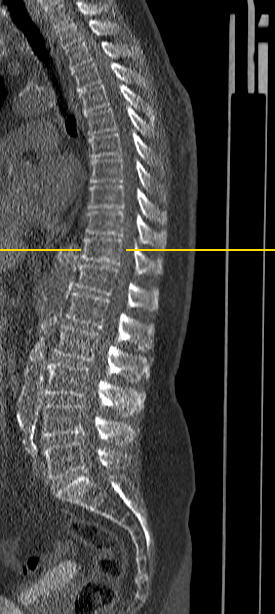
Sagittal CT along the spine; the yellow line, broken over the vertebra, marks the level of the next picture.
Level: T11.
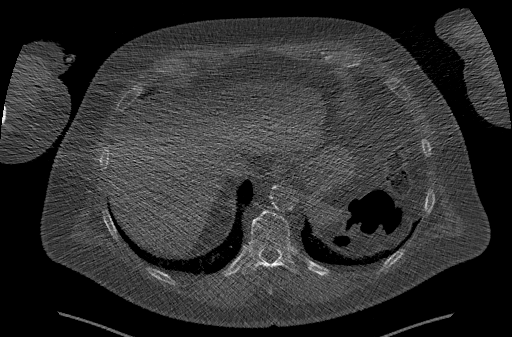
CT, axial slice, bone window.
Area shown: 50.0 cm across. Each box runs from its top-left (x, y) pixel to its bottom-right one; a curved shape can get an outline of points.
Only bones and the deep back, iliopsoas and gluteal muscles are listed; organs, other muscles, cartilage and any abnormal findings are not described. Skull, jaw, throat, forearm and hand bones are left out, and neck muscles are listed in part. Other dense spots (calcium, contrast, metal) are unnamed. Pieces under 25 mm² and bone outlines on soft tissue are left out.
| Structure | Location |
|---|---|
| T11 vertebra | (242, 212) to (298, 273) |
| left 8th rib | (421, 139) to (430, 155) |
| left 9th rib | (424, 191) to (434, 213) |
| left 10th rib | (380, 250) to (403, 270) |
| left 11th rib | (306, 260) to (328, 275) |
| right 8th rib | (99, 147) to (108, 167) |
| right 9th rib | (103, 210) to (117, 238) |
| right 10th rib | (147, 268) to (175, 284) |
| right 11th rib | (225, 246) to (248, 274) |
| left deep back muscles | (276, 272) to (339, 300) |
| right deep back muscles | (205, 270) to (265, 302) |